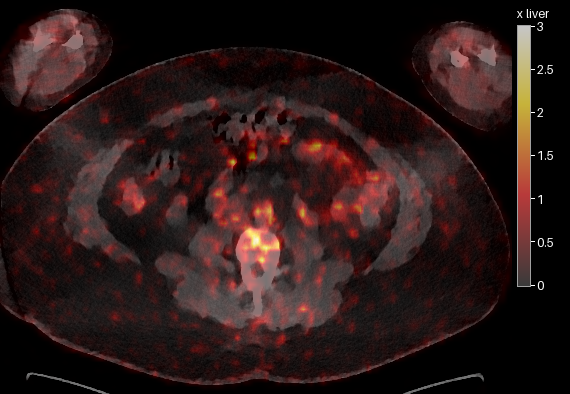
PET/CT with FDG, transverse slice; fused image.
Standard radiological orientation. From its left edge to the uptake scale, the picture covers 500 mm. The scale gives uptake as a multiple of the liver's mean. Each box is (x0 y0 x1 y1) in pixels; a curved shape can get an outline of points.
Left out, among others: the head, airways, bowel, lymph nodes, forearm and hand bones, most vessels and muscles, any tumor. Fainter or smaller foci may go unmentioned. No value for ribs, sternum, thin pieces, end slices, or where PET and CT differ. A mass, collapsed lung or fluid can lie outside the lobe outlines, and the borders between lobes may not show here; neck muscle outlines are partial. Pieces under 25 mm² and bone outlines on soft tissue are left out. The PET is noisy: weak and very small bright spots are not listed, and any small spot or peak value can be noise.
Abdomen.
Outlined structures:
Right kidney: (170 196 183 219)
Aorta: (253 203 272 225); mean uptake 1.2 times the liver's
Inferior vena cava: (232 216 241 225)
Left deep back muscles: (264 276 334 327); mean uptake 0.3 times the liver's
Right deep back muscles: (178 276 253 324); mean uptake 0.2 times the liver's
Left psoas: (284 227 319 267); mean uptake 0.2 times the liver's
Right psoas: (191 224 231 264); mean uptake 0.3 times the liver's
Vertebra: (235 229 280 315); mean uptake 1.1 times the liver's